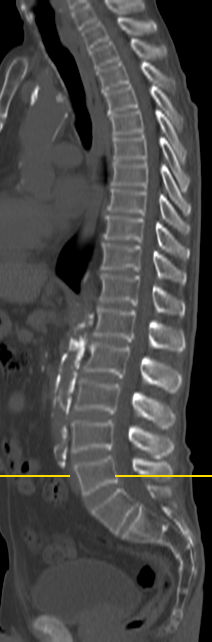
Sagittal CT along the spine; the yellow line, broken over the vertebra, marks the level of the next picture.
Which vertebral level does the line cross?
The slice is at L5.
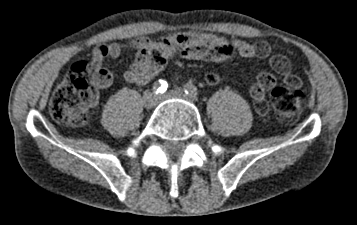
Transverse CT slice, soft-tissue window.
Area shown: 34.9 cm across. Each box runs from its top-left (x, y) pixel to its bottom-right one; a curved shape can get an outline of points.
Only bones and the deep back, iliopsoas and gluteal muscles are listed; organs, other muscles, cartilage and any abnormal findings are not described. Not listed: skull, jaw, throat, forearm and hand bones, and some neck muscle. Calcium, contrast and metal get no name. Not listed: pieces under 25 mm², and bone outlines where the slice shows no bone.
[{"structure": "L5 vertebra", "location": "(135, 98) to (203, 142) and (181, 149) to (201, 167) and (147, 151) to (165, 167) and (170, 169) to (177, 196)"}, {"structure": "left ilium", "location": "outline (315, 112) (320, 117) (320, 130) (315, 136) (256, 159) (226, 194) (218, 178) (219, 169) (239, 152) (271, 148) (291, 139)"}, {"structure": "right ilium", "location": "outline (30, 109) (35, 109) (49, 130) (67, 145) (81, 151) (114, 155) (131, 179) (125, 198) (121, 201) (106, 177) (89, 162) (43, 136) (33, 136) (25, 127)"}, {"structure": "sacrum", "location": "(127, 148) to (135, 156) and (212, 146) to (220, 151)"}, {"structure": "left deep back muscles", "location": "(184, 169) to (221, 210)"}, {"structure": "right deep back muscles", "location": "(130, 166) to (168, 210)"}, {"structure": "left gluteus medius", "location": "(242, 142) to (308, 182)"}, {"structure": "right gluteus medius", "location": "outline (38, 139) (91, 166) (105, 181) (101, 185) (95, 184) (56, 167) (36, 147)"}, {"structure": "left psoas", "location": "(207, 91) to (249, 133)"}, {"structure": "left iliacus", "location": "(241, 142) to (255, 148)"}, {"structure": "right psoas", "location": "(102, 89) to (141, 133)"}, {"structure": "right iliacus", "location": "(59, 137) to (106, 150)"}]